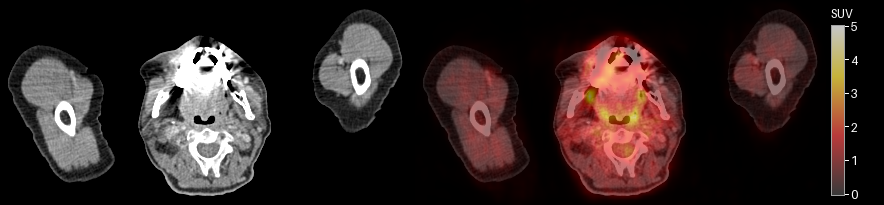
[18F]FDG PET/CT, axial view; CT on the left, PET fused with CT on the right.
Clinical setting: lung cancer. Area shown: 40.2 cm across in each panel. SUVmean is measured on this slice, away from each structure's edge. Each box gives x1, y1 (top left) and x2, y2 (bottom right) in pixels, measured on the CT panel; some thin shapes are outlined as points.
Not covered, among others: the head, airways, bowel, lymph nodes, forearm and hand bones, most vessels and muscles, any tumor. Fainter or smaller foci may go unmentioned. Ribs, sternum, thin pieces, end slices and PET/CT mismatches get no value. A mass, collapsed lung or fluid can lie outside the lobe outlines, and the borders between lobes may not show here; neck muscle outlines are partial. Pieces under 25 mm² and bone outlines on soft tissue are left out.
Level of the upper cervical spine.
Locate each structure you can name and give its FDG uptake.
Outlined structures:
- Left humerus: x1=351 y1=58 x2=369 y2=94; SUVmean 0.6
- Right humerus: x1=55 y1=100 x2=75 y2=136; SUVmean 0.8
- Cervical vertebra: x1=187 y1=129 x2=232 y2=176